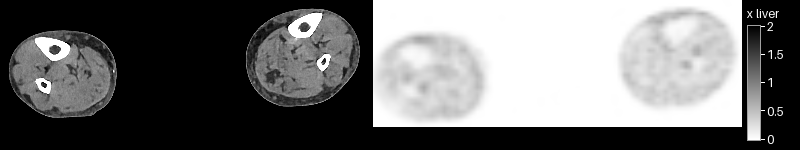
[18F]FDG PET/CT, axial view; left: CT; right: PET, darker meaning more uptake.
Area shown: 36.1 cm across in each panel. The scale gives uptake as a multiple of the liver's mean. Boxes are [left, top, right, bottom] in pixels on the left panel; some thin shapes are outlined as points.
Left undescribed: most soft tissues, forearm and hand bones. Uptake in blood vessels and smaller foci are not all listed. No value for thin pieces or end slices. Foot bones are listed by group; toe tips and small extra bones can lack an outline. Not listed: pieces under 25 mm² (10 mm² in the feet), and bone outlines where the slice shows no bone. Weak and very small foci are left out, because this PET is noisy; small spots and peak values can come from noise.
Lower legs.
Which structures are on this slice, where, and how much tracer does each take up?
[{"structure": "left fibula", "location": "[316, 53, 331, 69]"}, {"structure": "right fibula", "location": "[35, 78, 50, 92]"}, {"structure": "left tibia", "location": "[289, 12, 322, 37]", "uptake": "about 0.1 x liver"}, {"structure": "right tibia", "location": "[35, 36, 70, 60]", "uptake": "about 0.3 x liver"}]